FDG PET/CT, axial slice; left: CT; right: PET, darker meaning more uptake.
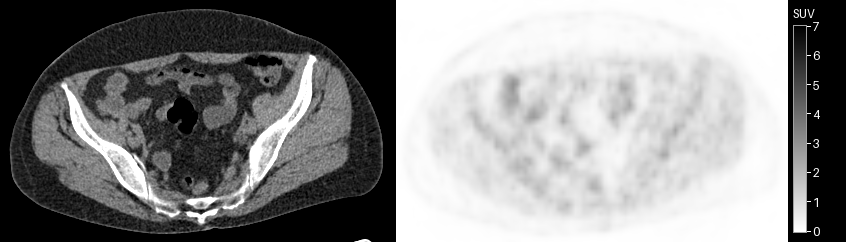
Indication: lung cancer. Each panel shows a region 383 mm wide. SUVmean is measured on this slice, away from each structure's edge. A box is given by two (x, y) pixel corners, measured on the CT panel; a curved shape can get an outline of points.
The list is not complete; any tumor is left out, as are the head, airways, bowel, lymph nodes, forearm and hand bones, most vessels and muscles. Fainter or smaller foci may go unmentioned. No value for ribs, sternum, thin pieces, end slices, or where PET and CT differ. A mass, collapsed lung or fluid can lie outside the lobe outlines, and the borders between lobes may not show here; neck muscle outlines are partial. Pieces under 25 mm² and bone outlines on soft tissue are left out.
The slice passes through the pelvis.
On this slice:
Left iliac artery: (246, 117)-(254, 122)
Right external iliac artery: (126, 130)-(131, 137)
Left external iliac vein: (241, 123)-(255, 132)
Right iliac vein: (129, 137)-(142, 146)
Left gluteus maximus: outline (336, 144) (342, 144) (346, 150) (345, 160) (340, 165) (284, 189) (255, 208) (244, 206) (284, 166); SUVmean 0.8
Right gluteus maximus: outline (59, 169) (75, 169) (105, 181) (126, 197) (151, 207) (160, 219) (144, 219) (126, 213) (70, 188) (56, 176); SUVmean 0.7
Left gluteus medius: (281, 72)-(348, 159); SUVmean 1.1
Right gluteus medius: outline (42, 103) (51, 104) (55, 129) (61, 136) (106, 164) (111, 170) (111, 179) (81, 166) (55, 165) (39, 157) (33, 143) (33, 121); SUVmean 0.7
Left gluteus minimus: outline (318, 64) (326, 69) (322, 99) (311, 116) (295, 128) (309, 105) (312, 70); SUVmean 0.7
Right gluteus minimus: outline (56, 95) (61, 95) (65, 100) (69, 122) (75, 131) (97, 154) (82, 148) (62, 131) (55, 112); SUVmean 0.6
Left iliopsoas: (252, 61)-(305, 126); SUVmean 1.0
Right iliopsoas: (81, 104)-(126, 143); SUVmean 1.0
Left ilium: outline (310, 55) (315, 60) (311, 67) (308, 105) (286, 133) (268, 171) (262, 179) (250, 185) (250, 150) (261, 133) (280, 120) (295, 102); SUVmean 1.5
Right ilium: outline (62, 83) (74, 95) (81, 114) (98, 136) (126, 150) (142, 170) (146, 199) (119, 182) (103, 153) (76, 131); SUVmean 1.5
Sacrum: (186, 197)-(218, 222) and outline (247, 175) (248, 188) (243, 194) (243, 202) (232, 208) (223, 208) (224, 200) (221, 197) (229, 197) (237, 192) (246, 182) and outline (149, 186) (156, 198) (164, 203) (174, 204) (178, 213) (169, 216) (162, 211) (156, 211) (155, 204) (149, 199); SUVmean 1.1